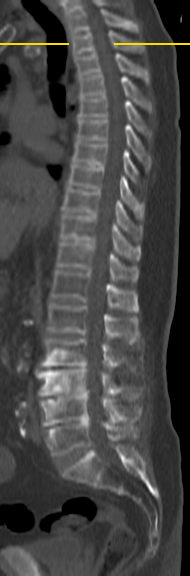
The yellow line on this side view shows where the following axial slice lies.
Level: T2.
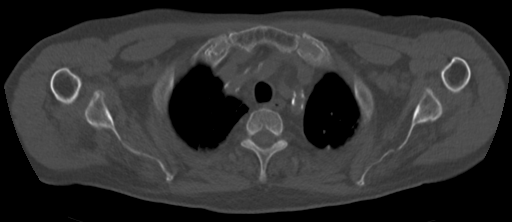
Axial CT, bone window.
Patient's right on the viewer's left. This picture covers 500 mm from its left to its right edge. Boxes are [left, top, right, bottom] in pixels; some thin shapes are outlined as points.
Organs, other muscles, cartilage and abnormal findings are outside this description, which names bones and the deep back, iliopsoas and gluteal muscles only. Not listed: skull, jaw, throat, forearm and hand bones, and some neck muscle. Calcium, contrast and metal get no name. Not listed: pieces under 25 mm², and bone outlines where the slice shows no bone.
T2 at [246, 108, 282, 136] and outline 248,139 263,149 270,148 278,140 287,142 285,147 272,153 267,160 263,181 260,179 261,163 257,154 251,148 241,145 243,140. Left rib 1: [314, 39, 331, 61]. The left rib 2 is at [355, 80, 371, 122]. Right rib 1: [191, 39, 225, 65]. Right rib 2 at [154, 74, 173, 113]. The sternum is at [231, 25, 298, 53]. Left humerus: [441, 56, 470, 92]. Right humerus: [50, 68, 81, 104]. Left scapula: outline 426,89 441,104 439,116 417,124 396,152 389,152 371,165 364,175 364,184 359,186 356,181 366,167 394,146 398,148 405,140 414,111. The right scapula is at outline 96,91 102,92 120,139 131,148 158,159 171,175 169,180 154,158 134,153 110,129 98,129 89,123 85,110. Left paraspinal muscles at [269, 154, 300, 179]. Right paraspinal muscles at [223, 153, 257, 179].